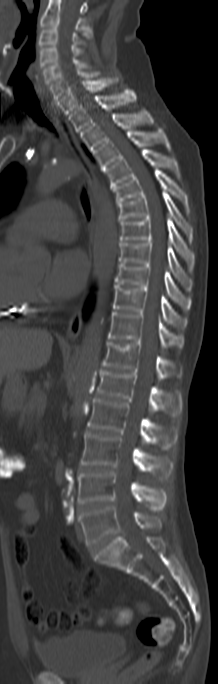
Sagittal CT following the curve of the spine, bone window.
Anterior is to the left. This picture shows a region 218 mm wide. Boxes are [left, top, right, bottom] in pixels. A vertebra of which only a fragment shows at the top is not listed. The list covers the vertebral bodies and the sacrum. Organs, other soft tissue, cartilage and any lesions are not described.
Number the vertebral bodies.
Vertebral bodies, top to bottom:
C2: [40, 0, 61, 26] (cut by the top edge)
C3: [39, 30, 58, 44]
C4: [39, 48, 58, 63]
C5: [43, 66, 61, 80]
C6: [51, 81, 68, 95]
C7: [60, 94, 75, 111]
T1: [70, 110, 89, 128]
T2: [82, 126, 103, 146]
T3: [95, 144, 117, 165]
T4: [109, 161, 130, 183]
T5: [115, 181, 140, 200]
T6: [120, 199, 148, 218]
T7: [121, 222, 150, 239]
T8: [120, 243, 151, 263]
T9: [117, 267, 150, 286]
T10: [114, 288, 147, 311]
T11: [109, 315, 142, 338]
T12: [105, 344, 140, 368]
L1: [99, 372, 134, 397]
L2: [90, 399, 128, 430]
L3: [82, 435, 119, 464]
L4: [78, 474, 114, 500]
L5: [80, 507, 118, 542]
Sacrum and coccyx: [95, 534, 200, 665]